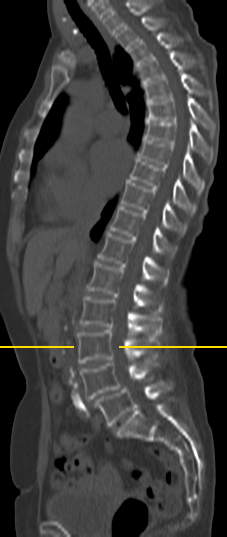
The yellow line on this side view shows where the following axial slice lies.
The line runs through the body of L3.
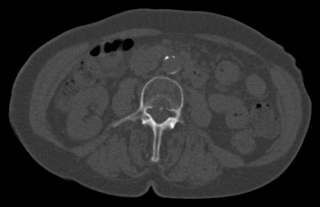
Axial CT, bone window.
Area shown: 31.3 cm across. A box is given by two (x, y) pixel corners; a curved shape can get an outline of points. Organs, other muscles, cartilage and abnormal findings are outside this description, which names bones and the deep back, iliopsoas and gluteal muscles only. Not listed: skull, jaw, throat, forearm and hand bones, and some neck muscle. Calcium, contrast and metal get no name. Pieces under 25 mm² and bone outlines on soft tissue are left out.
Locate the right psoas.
At (112, 79)-(134, 114).
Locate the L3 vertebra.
Outline (155, 76) (173, 79) (181, 86) (179, 117) (182, 121) (162, 132) (154, 162) (151, 158) (154, 132) (150, 125) (139, 117) (112, 124) (140, 108) (143, 87).
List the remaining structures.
Right deep back muscles: (91, 129)-(150, 175)
Left psoas: (189, 90)-(210, 126)
Left deep back muscles: (163, 133)-(216, 182)